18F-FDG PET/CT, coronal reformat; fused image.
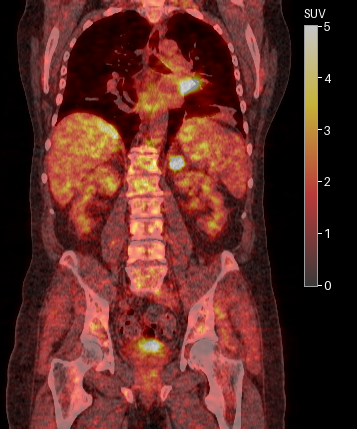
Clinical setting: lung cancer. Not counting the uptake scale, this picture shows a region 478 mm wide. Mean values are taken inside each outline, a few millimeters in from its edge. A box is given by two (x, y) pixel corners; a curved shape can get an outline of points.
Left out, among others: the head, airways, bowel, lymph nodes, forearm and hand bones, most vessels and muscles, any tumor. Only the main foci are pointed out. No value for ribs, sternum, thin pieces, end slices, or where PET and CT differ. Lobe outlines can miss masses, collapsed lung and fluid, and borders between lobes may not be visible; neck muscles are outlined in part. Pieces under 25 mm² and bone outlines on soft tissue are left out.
The plane lies in the back part of the trunk.
Outlined structures:
- Left adrenal gland: (177, 159)-(180, 166)
- Right adrenal gland: (112, 155)-(116, 160)
- Left kidney: outline (179, 172) (200, 172) (213, 182) (217, 192) (221, 195) (222, 205) (227, 213) (221, 229) (214, 235) (206, 233) (197, 224) (197, 219) (200, 217) (207, 221) (213, 218) (214, 208) (210, 200) (203, 196) (201, 187) (194, 184) (190, 184) (185, 192) (181, 192) (173, 181) (173, 178); SUVmean about 2.3
- Right kidney: (69, 165)-(118, 233); SUVmean about 2.4
- Liver: (48, 114)-(118, 205); SUVmean about 2.5
- Left lower lobe: (166, 112)-(178, 149) and (233, 105)-(244, 134)
- Right lower lobe: (57, 77)-(139, 147) and (124, 84)-(127, 89); SUVmean about 0.6
- Right middle lobe: (99, 77)-(106, 78)
- Left upper lobe: (166, 15)-(238, 106); SUVmean about 0.6
- Right upper lobe: (67, 11)-(148, 81); SUVmean about 0.5
- Spleen: (178, 120)-(247, 198); SUVmean about 2.2
- Aorta: (149, 101)-(167, 143) and (160, 39)-(177, 53); SUVmean about 1.6
- Left iliac vein: (154, 285)-(177, 306); SUVmean about 1.8
- Pulmonary artery: (168, 56)-(186, 72); SUVmean about 2.2
- Left gluteus medius: (222, 272)-(256, 349); SUVmean about 1.3
- Right gluteus medius: (37, 268)-(72, 364); SUVmean about 1.3
- Left gluteus minimus: (214, 296)-(236, 353); SUVmean about 2.0
- Right gluteus minimus: outline (76, 292) (80, 294) (84, 307) (80, 334) (71, 346) (56, 355) (70, 327) (73, 298); SUVmean about 1.1
- Left iliopsoas: outline (162, 184) (166, 185) (167, 190) (172, 195) (188, 234) (189, 254) (186, 265) (189, 268) (190, 266) (207, 266) (208, 268) (209, 266) (216, 270) (213, 280) (203, 288) (199, 299) (191, 306) (187, 306) (183, 299) (182, 288) (175, 274) (173, 260) (171, 259) (166, 212) (163, 207) (165, 191) (162, 188); SUVmean about 1.1
- Right psoas: (101, 187)-(125, 265); SUVmean about 1.1
- Right iliopsoas: (79, 257)-(111, 297); SUVmean about 1.2
- Left ilium and acetabulum: outline (223, 251) (229, 251) (233, 255) (238, 271) (232, 271) (225, 276) (217, 283) (217, 287) (214, 290) (213, 331) (217, 340) (214, 344) (200, 342) (193, 347) (189, 352) (191, 366) (181, 370) (181, 354) (187, 331) (187, 322) (189, 321) (189, 311) (192, 305) (215, 282) (215, 277) (218, 276) (222, 269); SUVmean about 1.5
- Left inferior pubic (ischiopubic) ramus: (160, 384)-(170, 400); SUVmean about 1.6
- Right ilium and acetabulum: outline (65, 251) (72, 251) (78, 262) (81, 276) (88, 285) (94, 288) (95, 293) (106, 302) (106, 308) (108, 309) (106, 327) (111, 341) (112, 372) (98, 368) (98, 363) (102, 359) (100, 352) (92, 344) (83, 344) (81, 340) (86, 308) (85, 296) (74, 275) (59, 263) (60, 257); SUVmean about 1.6
- Right inferior pubic (ischiopubic) ramus: (121, 388)-(132, 402)
- Left femur: (189, 339)-(242, 428); SUVmean about 1.1
- Right femur: (48, 343)-(102, 428); SUVmean about 1.1
- Left scapula: (245, 24)-(258, 96) and (231, 0)-(242, 6); SUVmean about 1.1
- Right scapula: (43, 26)-(58, 93); SUVmean about 1.2
- Vertebrae (parts of 9 levels): (134, 0)-(172, 6) and (144, 7)-(162, 21) and (134, 146)-(155, 151) and (128, 154)-(159, 173) and (126, 176)-(161, 196) and (128, 199)-(162, 216) and (130, 219)-(161, 239) and (128, 242)-(165, 261) and (126, 266)-(166, 291); SUVmean about 2.4 outside the focus
- Right ribs: (103, 7)-(119, 16) and (83, 21)-(91, 29) and (70, 39)-(75, 46) and (63, 52)-(68, 61) and (60, 67)-(66, 74) and (60, 79)-(64, 89) and (56, 96)-(61, 106) and (51, 114)-(55, 126) and (45, 139)-(48, 149) and (41, 174)-(45, 183) and (49, 210)-(52, 213)
- Left ribs: (165, 6)-(172, 12) and (187, 9)-(202, 18) and (214, 26)-(221, 33) and (228, 43)-(233, 51) and (232, 56)-(236, 65) and (234, 69)-(238, 80) and (236, 86)-(241, 95) and (240, 101)-(245, 113) and (244, 122)-(247, 132) and (248, 144)-(250, 153) and (248, 178)-(251, 186) and (242, 212)-(245, 216)
Focal uptake in the lower chest or upper abdomen, left of the midline, at (170, 155)-(183, 169): peak over SUV 5, where the scale ends. There is a focus of increased uptake in the chest, left of the midline, next to the left upper lobe (peak over SUV 5, where the scale ends), at (178, 77)-(200, 95). A focus of increased uptake lies in the spine, at (146, 161)-(153, 168); peak SUV 4.5 in this picture.
There is also increased uptake at (141, 339)-(159, 351) (peak over SUV 5, where the scale ends).